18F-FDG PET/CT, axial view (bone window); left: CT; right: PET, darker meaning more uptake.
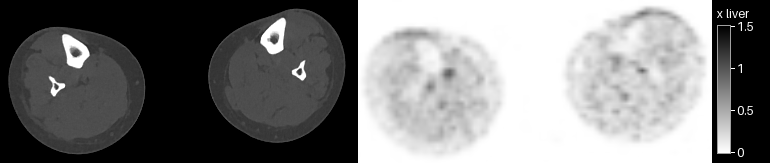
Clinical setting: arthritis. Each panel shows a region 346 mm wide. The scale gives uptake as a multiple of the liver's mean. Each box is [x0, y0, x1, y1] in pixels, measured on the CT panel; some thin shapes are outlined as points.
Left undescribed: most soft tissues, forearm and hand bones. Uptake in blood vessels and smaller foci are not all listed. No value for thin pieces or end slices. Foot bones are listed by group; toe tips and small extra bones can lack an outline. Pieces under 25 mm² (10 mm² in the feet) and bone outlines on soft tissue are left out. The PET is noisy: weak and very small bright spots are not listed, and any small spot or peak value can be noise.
Lower legs.
Outlined structures:
- Left fibula: [292, 59, 306, 80]
- Right fibula: [49, 76, 65, 97]
- Left tibia: [261, 16, 286, 55]; about 0.1 x liver
- Right tibia: [61, 33, 90, 69]; about 0.1 x liver